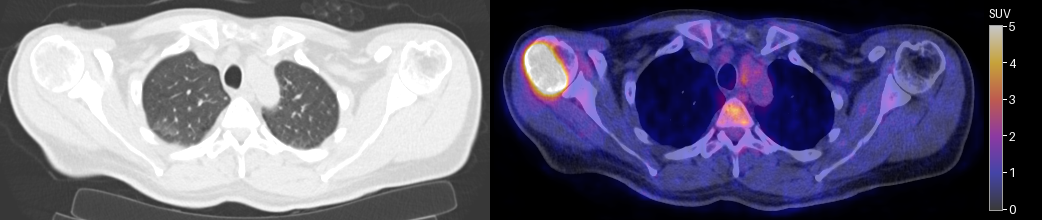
18F-FDG PET/CT, axial slice (lung window); left: CT; right: fused PET/CT.
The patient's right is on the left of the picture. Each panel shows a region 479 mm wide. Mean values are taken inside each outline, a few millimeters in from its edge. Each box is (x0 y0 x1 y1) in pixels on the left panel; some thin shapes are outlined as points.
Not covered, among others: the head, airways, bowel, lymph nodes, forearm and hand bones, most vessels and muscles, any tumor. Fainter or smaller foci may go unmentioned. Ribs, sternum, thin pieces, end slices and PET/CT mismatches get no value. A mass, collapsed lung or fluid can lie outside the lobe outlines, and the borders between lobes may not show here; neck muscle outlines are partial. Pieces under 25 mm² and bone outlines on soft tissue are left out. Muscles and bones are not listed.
The slice passes through the chest.
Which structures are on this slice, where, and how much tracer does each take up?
Outlined structures:
- Left upper lobe: (262 61 338 149); SUVmean 0.7
- Right upper lobe: (142 50 230 146); SUVmean 0.6
- Aorta: (250 67 277 103); SUVmean 1.6
An area of increased uptake lies at the level of the chest, 18 cm right of the midline, covering (28 41 74 98); peak above SUV 5, the top of the scale.